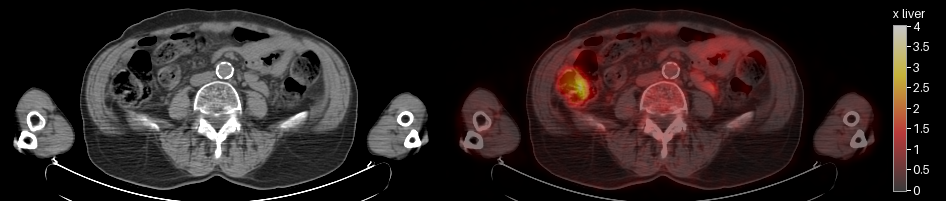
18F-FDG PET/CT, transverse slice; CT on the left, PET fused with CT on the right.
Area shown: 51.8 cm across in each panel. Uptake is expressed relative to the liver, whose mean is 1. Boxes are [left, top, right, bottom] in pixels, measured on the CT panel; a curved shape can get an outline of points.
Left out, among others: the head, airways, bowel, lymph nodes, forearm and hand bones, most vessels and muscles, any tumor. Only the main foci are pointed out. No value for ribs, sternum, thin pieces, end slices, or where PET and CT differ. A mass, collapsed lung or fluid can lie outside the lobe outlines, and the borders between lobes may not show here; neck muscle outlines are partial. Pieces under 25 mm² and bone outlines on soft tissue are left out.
Lower abdomen, at the iliac crests.
Outlined structures:
- Aorta: [216, 62, 233, 77]; mean uptake 0.8 times the liver's
- Inferior vena cava: [190, 71, 212, 85]
- Left deep back muscles: [224, 134, 273, 174]; mean uptake 0.3 times the liver's
- Right deep back muscles: [162, 132, 211, 172]; mean uptake 0.3 times the liver's
- Left psoas: [247, 92, 265, 116]; mean uptake 0.3 times the liver's
- Right psoas: [169, 89, 188, 117]; mean uptake 0.5 times the liver's
- Left ilium: [281, 112, 306, 127]
- Right ilium: [136, 116, 157, 128]
- Vertebrae (parts of two levels): [194, 81, 240, 156] and [235, 121, 240, 129]; mean uptake 0.9 times the liver's
There is increased uptake outside the named organs at [120, 75, 140, 99] (peak uptake 3.3 times the liver's mean).